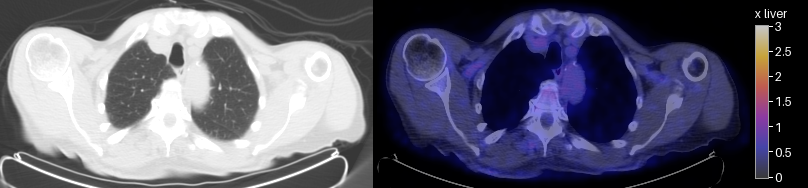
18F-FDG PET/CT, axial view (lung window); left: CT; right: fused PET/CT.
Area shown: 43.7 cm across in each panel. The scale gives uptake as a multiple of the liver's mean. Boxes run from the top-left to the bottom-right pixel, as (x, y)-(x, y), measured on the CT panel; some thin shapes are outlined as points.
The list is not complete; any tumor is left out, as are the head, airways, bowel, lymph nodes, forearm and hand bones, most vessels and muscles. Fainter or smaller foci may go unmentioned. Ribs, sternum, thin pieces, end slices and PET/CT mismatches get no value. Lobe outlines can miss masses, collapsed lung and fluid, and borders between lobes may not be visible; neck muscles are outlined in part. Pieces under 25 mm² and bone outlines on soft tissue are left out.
Thoracic level.
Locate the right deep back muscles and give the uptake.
At (138, 133)-(164, 155); mean uptake 0.6 times the liver's.
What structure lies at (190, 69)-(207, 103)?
Aorta.
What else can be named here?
Left deep back muscles: (172, 137)-(193, 156)
Sternum: (165, 12)-(202, 25)
Left clavicle: (195, 22)-(209, 36)
Right scapula: outline (68, 67) (71, 69) (74, 84) (71, 95) (73, 116) (91, 141) (101, 148) (100, 154) (75, 125) (60, 93) (49, 87) (49, 82) (58, 78); mean uptake 0.5 times the liver's
Left scapula: outline (301, 85) (304, 86) (304, 102) (301, 107) (290, 115) (285, 127) (268, 145) (254, 153) (257, 145) (275, 135) (283, 127) (288, 117) (291, 97)
Right upper lobe: (104, 38)-(175, 128); mean uptake 0.2 times the liver's
Left ribs: (215, 25)-(231, 35) and (248, 58)-(259, 78) and (259, 97)-(264, 108) and (185, 111)-(190, 119) and (251, 122)-(259, 131) and (196, 139)-(219, 150) and (234, 140)-(248, 147)
Vertebrae (parts of three levels): (168, 81)-(177, 85) and (157, 87)-(182, 110) and outline (160, 109) (165, 110) (162, 124) (166, 129) (170, 130) (175, 125) (175, 111) (180, 113) (184, 124) (184, 131) (171, 140) (167, 152) (163, 137) (148, 128) (148, 124); mean uptake 0.7 times the liver's
Right ribs: (126, 26)-(145, 47) and (100, 75)-(106, 89) and (146, 101)-(157, 118) and (99, 104)-(104, 113) and (101, 123)-(109, 130) and (109, 129)-(128, 142)
Left upper lobe: (191, 36)-(258, 137); mean uptake 0.2 times the liver's
Left humerus: (305, 51)-(330, 81); mean uptake 0.3 times the liver's
Left lower lobe: (191, 110)-(239, 141)
Right clavicle: (151, 15)-(169, 34)
Right humerus: (26, 34)-(68, 81); mean uptake 0.2 times the liver's